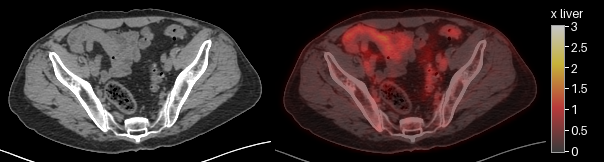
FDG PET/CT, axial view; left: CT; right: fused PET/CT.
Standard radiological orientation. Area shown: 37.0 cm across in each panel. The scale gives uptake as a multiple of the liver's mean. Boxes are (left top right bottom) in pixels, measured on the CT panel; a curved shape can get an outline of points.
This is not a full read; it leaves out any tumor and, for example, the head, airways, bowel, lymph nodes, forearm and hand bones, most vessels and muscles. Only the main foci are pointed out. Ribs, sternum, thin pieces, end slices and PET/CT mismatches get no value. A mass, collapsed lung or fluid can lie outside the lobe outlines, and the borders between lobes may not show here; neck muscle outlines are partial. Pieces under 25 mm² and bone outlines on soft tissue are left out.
The slice passes through the pelvis.
Structures:
Left iliac artery: (161 52 166 61)
Right iliac artery: (89 59 93 65)
Left iliac vein: (164 57 171 70)
Right iliac vein: (90 64 98 75)
Left gluteus maximus: outline 226,92 230,93 229,98 210,112 177,132 168,132 191,111 203,107; mean uptake 0.2 times the liver's
Right gluteus maximus: outline 41,107 61,111 72,118 96,126 109,138 102,140 72,130 44,113; mean uptake 0.2 times the liver's
Left gluteus medius: outline 224,45 228,46 233,53 237,69 236,79 222,90 188,107 193,94 216,72; mean uptake 0.2 times the liver's
Right gluteus medius: outline 32,60 36,60 39,64 41,74 47,83 80,105 84,112 76,114 54,103 42,103 31,99 26,93 25,85 26,70; mean uptake 0.2 times the liver's
Left gluteus minimus: outline 214,43 221,44 222,50 213,72 195,87 195,81 204,72 210,61 211,47; mean uptake 0.2 times the liver's
Right gluteus minimus: outline 43,55 50,63 53,73 73,93 73,96 67,95 48,79 40,62; mean uptake 0.2 times the liver's
Left iliopsoas: (170 30 207 66); mean uptake 0.2 times the liver's
Right iliopsoas: (49 44 87 76); mean uptake 0.2 times the liver's
Left ilium: outline 207,40 211,43 207,50 206,66 181,104 175,121 168,125 168,101 174,84 181,71 193,61 201,45; mean uptake 0.4 times the liver's
Right ilium: outline 53,52 72,73 88,82 104,114 104,126 101,129 82,106 76,94 55,74 52,60 49,57 49,53; mean uptake 0.4 times the liver's
Sacrum: outline 168,98 166,125 157,132 150,132 140,137 138,142 133,137 117,135 106,126 104,111 108,112 121,128 125,126 126,120 133,118 146,119 150,125 153,125 159,118 160,111; mean uptake 0.4 times the liver's